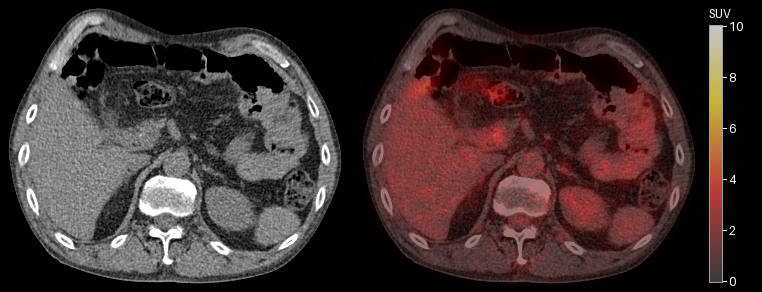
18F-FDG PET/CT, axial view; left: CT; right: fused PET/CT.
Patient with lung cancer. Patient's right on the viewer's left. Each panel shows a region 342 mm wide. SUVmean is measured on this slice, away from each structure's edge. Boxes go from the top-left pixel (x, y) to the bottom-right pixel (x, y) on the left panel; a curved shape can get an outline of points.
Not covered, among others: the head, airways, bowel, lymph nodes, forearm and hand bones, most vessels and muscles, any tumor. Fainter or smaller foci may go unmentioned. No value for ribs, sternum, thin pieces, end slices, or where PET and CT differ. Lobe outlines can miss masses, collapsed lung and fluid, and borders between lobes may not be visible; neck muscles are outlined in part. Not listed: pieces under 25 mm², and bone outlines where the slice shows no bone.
The slice passes through the abdomen.
Outlined structures:
- Left adrenal: (202, 164) to (221, 177)
- Right adrenal: (121, 170) to (135, 183)
- Left kidney: (205, 187) to (254, 230); mean SUV 2.3, above the liver
- Liver: (30, 78) to (129, 240); mean SUV 1.9
- Pancreas: (127, 119) to (160, 149); mean SUV 2.7, above the liver
- Spleen: (255, 205) to (300, 244); mean SUV 1.8, similar to the liver
- Aorta: (164, 151) to (189, 175); mean SUV 1.8, similar to the liver
- IVC: (128, 153) to (149, 169); mean SUV 1.5, below the liver
- Left paraspinal muscles: (171, 239) to (247, 274); mean SUV 0.9
- Right paraspinal muscles: (98, 239) to (160, 269); mean SUV 0.8
- Vertebrae (parts of two levels): (145, 176) to (195, 198) and (141, 205) to (160, 215) and (178, 225) to (183, 232) and outline (153, 228) (164, 233) (168, 230) (177, 230) (180, 235) (180, 237) (170, 238) (167, 242) (167, 255) (170, 263) (164, 261) (165, 248) (162, 239) (150, 235)
- Right ribs: (27, 104) to (37, 121) and (19, 144) to (29, 163) and (27, 188) to (37, 213) and (56, 233) to (73, 247) and (111, 236) to (124, 246)
- Left ribs: (307, 96) to (317, 115) and (322, 144) to (329, 163) and (316, 187) to (324, 209) and (279, 235) to (297, 247) and (211, 242) to (230, 254)
There is also increased uptake at (66, 84) to (75, 91) (SUV up to 4.8 here).